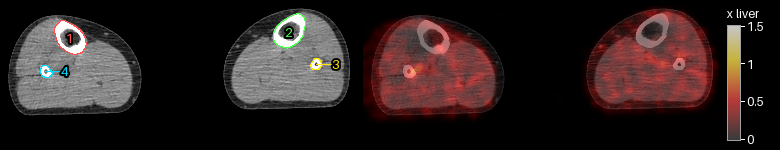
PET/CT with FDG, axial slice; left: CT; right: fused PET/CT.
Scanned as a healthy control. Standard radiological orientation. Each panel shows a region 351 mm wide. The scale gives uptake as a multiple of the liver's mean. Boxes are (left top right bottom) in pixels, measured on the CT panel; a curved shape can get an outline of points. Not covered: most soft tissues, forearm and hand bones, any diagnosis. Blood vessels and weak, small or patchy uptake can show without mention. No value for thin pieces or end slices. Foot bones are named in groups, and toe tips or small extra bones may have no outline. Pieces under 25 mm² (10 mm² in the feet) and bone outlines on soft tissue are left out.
Lower legs.
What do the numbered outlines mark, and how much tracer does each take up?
1: right tibia, about 0.2 x liver
2: left tibia, about 0.1 x liver
3: left fibula
4: right fibula